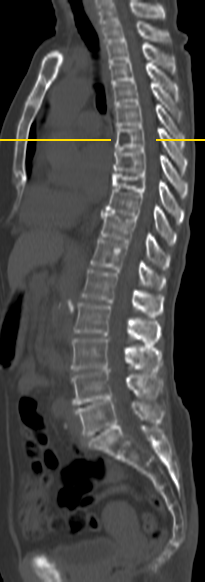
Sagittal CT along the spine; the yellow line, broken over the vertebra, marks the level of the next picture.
The line runs through the body of T7.
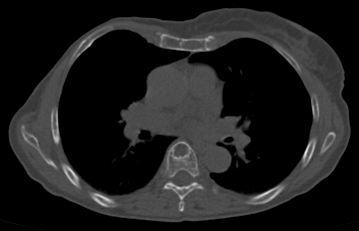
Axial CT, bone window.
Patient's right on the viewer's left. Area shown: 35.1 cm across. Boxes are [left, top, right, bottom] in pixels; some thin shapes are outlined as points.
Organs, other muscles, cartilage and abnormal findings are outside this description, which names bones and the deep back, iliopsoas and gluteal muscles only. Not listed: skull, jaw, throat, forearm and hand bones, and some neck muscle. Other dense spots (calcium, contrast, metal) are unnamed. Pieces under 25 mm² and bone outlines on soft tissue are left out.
| Structure | Location |
|---|---|
| part of T6 | [178, 201, 183, 211] |
| T7 vertebra | [166, 141, 197, 177] and [163, 182, 205, 198] |
| left 4th rib | [277, 49, 300, 72] |
| left 5th rib | [311, 96, 319, 120] |
| left 6th rib | [301, 139, 314, 168] |
| left 7th rib | [246, 186, 282, 203] |
| right 4th rib | [69, 29, 105, 64] |
| right 5th rib | [52, 109, 59, 143] |
| right 6th rib | [63, 166, 80, 188] |
| right 7th rib | [92, 193, 117, 206] |
| sternum | [161, 34, 207, 51] |
| left scapula | [321, 132, 335, 152] |
| right scapula | [21, 126, 57, 168] |
| left deep back muscles | [187, 192, 223, 209] |
| right deep back muscles | [141, 192, 177, 211] |